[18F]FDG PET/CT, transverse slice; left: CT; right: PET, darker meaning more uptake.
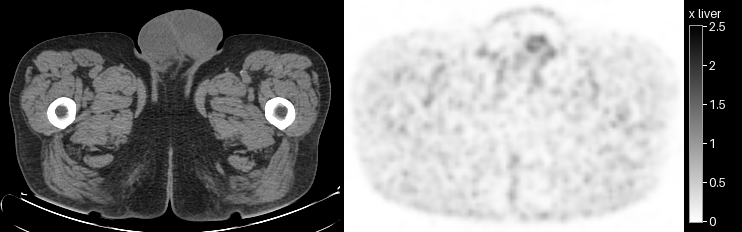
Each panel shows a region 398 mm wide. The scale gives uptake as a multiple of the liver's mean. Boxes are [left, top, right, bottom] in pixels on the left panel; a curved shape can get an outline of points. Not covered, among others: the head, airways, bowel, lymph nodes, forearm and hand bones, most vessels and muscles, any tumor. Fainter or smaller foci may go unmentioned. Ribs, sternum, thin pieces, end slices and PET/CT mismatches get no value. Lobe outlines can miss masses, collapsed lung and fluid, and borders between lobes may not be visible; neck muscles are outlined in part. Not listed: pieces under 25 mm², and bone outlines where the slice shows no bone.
Level of the upper thighs, below the pelvic bones.
Structures:
- Left gluteus maximus: [233, 145, 291, 200]; mean uptake 0.3 times the liver's
- Right gluteus maximus: [45, 147, 101, 197]; mean uptake 0.3 times the liver's
- Left femur: [265, 97, 294, 129]; mean uptake 0.4 times the liver's
- Right femur: [47, 97, 75, 128]; mean uptake 0.4 times the liver's